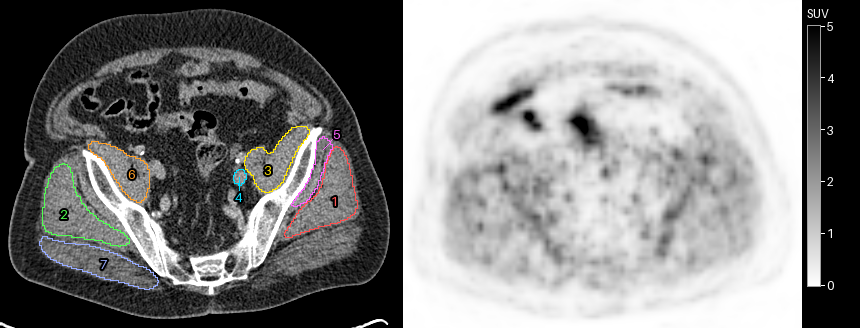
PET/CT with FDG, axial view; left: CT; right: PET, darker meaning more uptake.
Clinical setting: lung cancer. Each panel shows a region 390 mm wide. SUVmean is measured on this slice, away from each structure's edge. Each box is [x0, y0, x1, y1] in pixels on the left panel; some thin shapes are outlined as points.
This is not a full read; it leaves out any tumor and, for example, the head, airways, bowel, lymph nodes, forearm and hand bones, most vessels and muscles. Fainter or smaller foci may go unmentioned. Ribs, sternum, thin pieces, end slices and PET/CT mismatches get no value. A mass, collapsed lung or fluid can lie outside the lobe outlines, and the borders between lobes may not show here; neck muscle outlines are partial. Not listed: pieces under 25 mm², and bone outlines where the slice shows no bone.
The slice passes through the pelvis.
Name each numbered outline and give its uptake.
1: left gluteus medius, SUVmean about 1.6
2: right gluteus medius, SUVmean about 1.6
3: left iliopsoas, SUVmean about 1.7
4: left iliac vein
5: left gluteus minimus, SUVmean about 1.5
6: right iliopsoas, SUVmean about 1.8
7: right gluteus maximus, SUVmean about 1.2
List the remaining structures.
Left iliac artery: [236, 152, 246, 162]
Right iliac artery: [134, 146, 144, 154]
Right iliac vein: [150, 160, 164, 179]
Left gluteus maximus: [258, 227, 357, 283]; SUVmean about 1.2
Right gluteus minimus: outline 73,156 83,161 87,180 117,222 102,217 87,202 70,165; SUVmean about 1.3
Left ilium: outline 318,127 321,131 315,140 314,162 307,180 287,206 266,256 254,266 251,249 254,207 262,196 284,182 299,147 311,130; SUVmean about 2.2
Right ilium: outline 84,150 103,161 120,191 143,207 149,216 160,253 161,266 157,271 148,265 124,224 93,188; SUVmean about 2.2
Sacrum: outline 251,212 250,268 244,279 227,280 214,286 210,294 206,285 174,283 164,274 164,261 151,221 160,227 164,245 177,253 178,266 184,273 192,275 194,272 190,258 210,257 221,252 227,252 223,268 230,273 238,263 238,255 231,250 244,239; SUVmean about 1.2
There is also increased uptake at [92, 94, 118, 110], [121, 112, 136, 126] and [121, 91, 127, 95] (highest among them: peak over SUV 5, where the scale ends), outside the named organs. Uptake is also increased at [168, 115, 188, 136] (peak over SUV 5, where the scale ends).